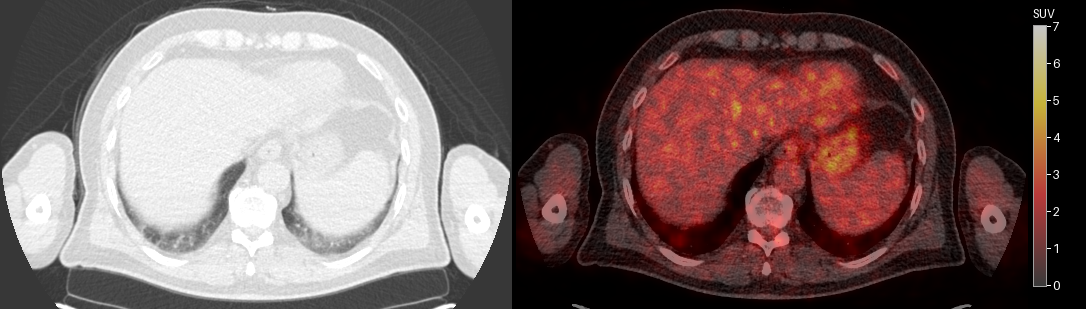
PET/CT with FDG, transverse slice (lung window); left: CT; right: fused PET/CT.
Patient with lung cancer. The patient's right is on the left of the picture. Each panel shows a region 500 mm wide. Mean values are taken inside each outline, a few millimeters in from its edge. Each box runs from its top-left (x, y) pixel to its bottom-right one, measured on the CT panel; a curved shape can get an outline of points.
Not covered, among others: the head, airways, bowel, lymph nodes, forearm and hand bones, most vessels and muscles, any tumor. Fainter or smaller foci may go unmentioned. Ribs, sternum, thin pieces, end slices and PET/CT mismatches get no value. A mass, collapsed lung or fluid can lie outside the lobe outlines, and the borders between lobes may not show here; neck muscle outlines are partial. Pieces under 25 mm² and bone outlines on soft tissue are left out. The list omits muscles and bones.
Level of the lung bases and upper abdomen.
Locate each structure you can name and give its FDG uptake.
Liver, (120, 59) to (291, 223), SUVmean about 2.0. The left lower lobe is at outline (397, 173) (396, 190) (384, 220) (370, 237) (347, 252) (328, 257) (315, 254) (304, 247) (284, 223) (281, 210) (291, 200) (291, 174) (297, 207) (303, 218) (321, 233) (339, 236) (364, 227) (383, 209), SUVmean about 0.9. The right lower lobe is at outline (243, 159) (245, 169) (228, 194) (227, 213) (199, 249) (185, 254) (167, 254) (147, 241) (127, 217) (117, 182) (123, 197) (144, 221) (164, 228) (179, 227) (197, 221) (209, 209) (221, 173), SUVmean about 0.7. The spleen is at (298, 150) to (387, 232), SUVmean about 1.9. The stomach is at (297, 134) to (340, 178), SUVmean about 3.2. Myocardium: (324, 78) to (342, 97). Right ventricle, (288, 61) to (339, 98), SUVmean about 2.5. Aorta (257, 162) to (290, 192): SUVmean about 1.8. The inferior vena cava is at (234, 138) to (248, 149).